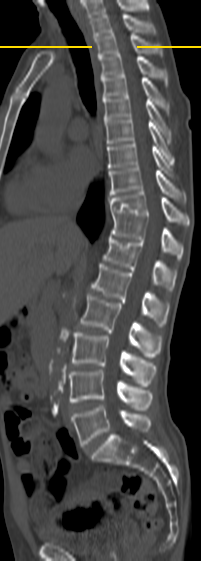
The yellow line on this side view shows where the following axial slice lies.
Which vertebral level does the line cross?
The line crosses the T3 vertebral body.
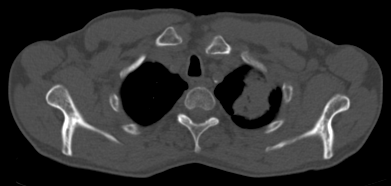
Transverse CT slice, bone window.
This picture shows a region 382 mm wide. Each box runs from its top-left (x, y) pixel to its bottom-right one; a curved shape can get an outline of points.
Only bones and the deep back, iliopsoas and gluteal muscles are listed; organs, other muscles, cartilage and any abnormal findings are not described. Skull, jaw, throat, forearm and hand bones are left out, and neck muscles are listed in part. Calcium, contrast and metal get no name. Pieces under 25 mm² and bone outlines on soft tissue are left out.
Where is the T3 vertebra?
At (184, 87) to (214, 109) and outline (178, 115) (188, 116) (197, 124) (209, 118) (212, 120) (216, 118) (216, 125) (204, 129) (197, 138) (199, 151) (195, 151) (191, 130) (178, 122).
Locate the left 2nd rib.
At (283, 84) to (291, 102).
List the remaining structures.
Left deep back muscles: (203, 127) to (231, 149)
Right deep back muscles: (158, 127) to (191, 149)
Right clavicle: (154, 27) to (182, 46)
Left 1st rib: (241, 51) to (265, 71)
Right scapula: outline (56, 84) (68, 90) (89, 124) (114, 140) (95, 131) (79, 129) (72, 139) (71, 155) (65, 154) (60, 135) (64, 116) (45, 98) (47, 91)
Left 3rd rib: (264, 121) to (282, 132)
Right 3rd rib: (123, 124) to (139, 134)
Right 2nd rib: (110, 95) to (119, 111)
Left clavicle: (206, 35) to (232, 54)
Right 1st rib: (120, 56) to (145, 77)
Left scapula: outline (338, 93) (348, 98) (349, 106) (331, 121) (334, 142) (330, 157) (323, 158) (322, 144) (316, 137) (304, 137) (271, 149) (309, 130) (326, 102)